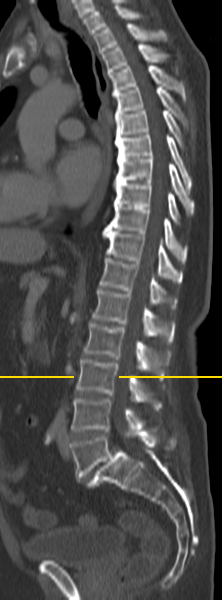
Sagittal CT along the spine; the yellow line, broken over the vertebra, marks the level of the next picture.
The line runs through the body of L3.
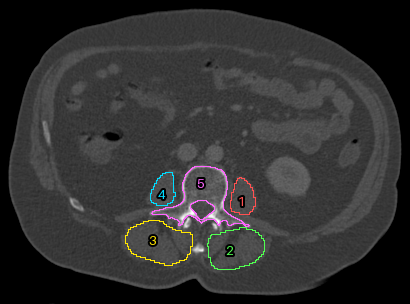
Transverse CT slice, bone window.
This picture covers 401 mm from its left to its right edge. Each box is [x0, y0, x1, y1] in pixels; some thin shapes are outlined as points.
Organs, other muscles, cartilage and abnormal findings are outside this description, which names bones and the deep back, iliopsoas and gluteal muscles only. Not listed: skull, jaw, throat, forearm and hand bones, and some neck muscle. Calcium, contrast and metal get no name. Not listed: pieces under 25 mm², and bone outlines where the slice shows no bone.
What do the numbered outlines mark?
1: left psoas
2: left deep back muscles
3: right deep back muscles
4: right psoas
5: L3 vertebra
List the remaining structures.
Part of L2: [193, 244, 203, 251] and [184, 218, 190, 226]
Right 11th rib: [43, 125, 49, 142]
Right 12th rib: [70, 197, 82, 209]